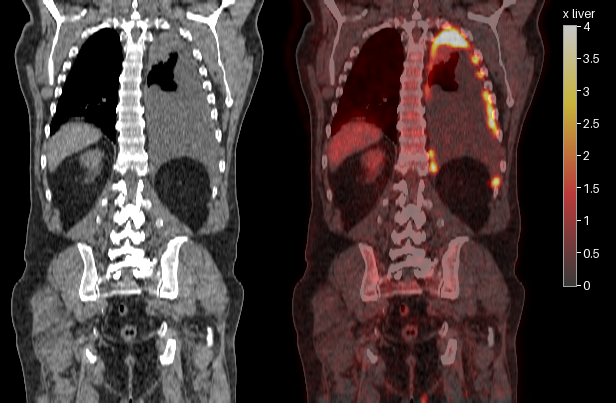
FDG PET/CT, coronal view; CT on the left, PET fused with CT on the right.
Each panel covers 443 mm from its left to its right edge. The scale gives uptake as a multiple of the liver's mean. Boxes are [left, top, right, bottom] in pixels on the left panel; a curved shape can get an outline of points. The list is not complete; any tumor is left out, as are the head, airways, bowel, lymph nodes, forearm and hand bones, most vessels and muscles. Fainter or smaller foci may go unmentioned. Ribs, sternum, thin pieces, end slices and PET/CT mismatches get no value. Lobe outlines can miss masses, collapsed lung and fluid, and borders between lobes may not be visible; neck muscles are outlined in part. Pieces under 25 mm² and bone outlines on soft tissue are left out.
The plane lies in the back part of the trunk.
Right kidney: [81, 150, 102, 171]. Liver, [48, 122, 101, 171], mean uptake on this slice 1.0 times the whole liver's mean. Lower lobe of the right lung [51, 50, 121, 143]: about 0.4 x liver. Upper lobe of the right lung [76, 28, 120, 61]: about 0.4 x liver. Left paraspinal muscles, [139, 0, 156, 18] and [147, 228, 150, 233] and [149, 241, 152, 243], about 0.4 x liver. The right paraspinal muscles are at [114, 0, 130, 21] and [99, 241, 112, 252] and [106, 219, 114, 230], about 0.4 x liver. Left gluteus maximus at [196, 375, 206, 390] and [218, 312, 222, 318]. Right gluteus maximus [32, 291, 70, 402]: about 0.3 x liver. The left gluteus medius is at [179, 244, 225, 315], about 0.3 x liver. Right gluteus medius [48, 247, 82, 305]: about 0.4 x liver. Left iliac bone, [160, 237, 187, 299], about 0.7 x liver. The left ischium is at [160, 337, 175, 365], about 0.5 x liver. Left pelvic bone: [159, 322, 166, 336]. Right iliac bone, [78, 244, 96, 299], about 0.8 x liver. The right ischium is at [86, 350, 96, 361]. Right pelvic bone: [94, 328, 95, 336]. Sacrum, [96, 269, 140, 296] and [133, 259, 160, 296] and [113, 272, 119, 277], about 0.8 x liver. Left femur at [208, 331, 211, 346]. The left scapula is at outline 222,0 233,0 233,2 231,2 230,3 230,5 222,5 221,6 221,8 219,12 219,15 217,16 217,21 216,22 216,24 214,25 214,30 215,31 216,36 217,37 217,43 218,44 218,52 219,53 219,58 221,62 221,65 223,66 223,71 225,75 225,80 226,81 227,86 228,87 228,90 229,91 230,96 231,97 231,105 227,105 227,103 226,102 226,84 224,83 224,72 222,71 221,66 219,65 219,62 218,61 218,47 217,46 216,41 215,40 215,37 214,36 213,31 211,30 211,28 209,27 209,25 208,24 204,24 204,22 203,21 194,21 194,19 193,18 188,18 188,16 212,16 213,15 213,12 215,11 215,9 220,9 221,8 221,6 222,5, about 0.3 x liver. Right scapula, outline 43,0 52,0 60,16 79,16 80,12 87,12 87,15 84,15 83,18 78,18 77,21 63,21 58,28 58,36 51,56 52,83 49,80 48,66 57,25 56,19 53,18 50,9, about 0.4 x liver. Vertebrae (parts of 17 levels) [133, 0, 136, 5] and [131, 12, 139, 18] and [114, 19, 133, 30] and [137, 19, 157, 27] and [126, 28, 144, 52] and [123, 50, 142, 65] and [121, 66, 140, 80] and [119, 78, 140, 93] and [117, 94, 140, 108] and [117, 109, 143, 124] and [117, 125, 143, 140] and [118, 141, 146, 158] and [117, 159, 146, 174] and [113, 181, 125, 193] and [138, 181, 142, 190] and [114, 194, 121, 205] and [119, 194, 151, 224] and [103, 200, 107, 205] and [114, 212, 118, 221] and [137, 212, 144, 227] and [97, 216, 99, 221] and [155, 219, 162, 224] and [114, 222, 140, 243] and [111, 231, 114, 243] and [141, 231, 144, 240] and [111, 241, 141, 258] and [108, 250, 112, 258] and [142, 250, 143, 255] and [111, 256, 144, 271]: about 0.9 x liver. Right ribs: [99, 19, 114, 27] and [82, 28, 96, 36] and [120, 31, 125, 40] and [69, 47, 77, 55] and [63, 62, 69, 71] and [58, 75, 64, 83] and [55, 87, 61, 96] and [51, 103, 55, 115] and [45, 125, 48, 136] and [41, 156, 44, 168] and [114, 166, 116, 171] and [46, 191, 50, 199]. Left ribs: [157, 19, 168, 27] and [180, 28, 191, 40] and [145, 31, 151, 40] and [193, 50, 201, 58] and [200, 69, 206, 74] and [204, 81, 210, 90] and [208, 94, 214, 102] and [212, 109, 216, 118] and [216, 131, 220, 140] and [220, 159, 224, 171] and [213, 187, 216, 196].
Increased uptake in the chest, left of the midline, next to a left rib covers [147, 25, 190, 71] (peak above the display maximum of 4 x liver). Increased uptake in the lower chest or upper abdomen, left of the midline covers [201, 91, 216, 133] (peak above the display maximum of 4 x liver). There is a focus of increased uptake in the chest, left of the midline, next to a left rib (up to 3.7 x liver), at [189, 53, 198, 65]. A focus of increased uptake lies in the chest, left of the midline, next to a left rib, at [195, 72, 203, 77]; up to 2.8 x liver. A focus of increased uptake lies in the chest, left of the midline, at [144, 84, 148, 96]; up to 1.8 x liver.
Further areas of uptake in the abdomen or pelvis: [149, 162, 155, 171], [210, 178, 217, 186] and [147, 150, 152, 158]; brightest of these: peak above the display maximum of 4 x liver.